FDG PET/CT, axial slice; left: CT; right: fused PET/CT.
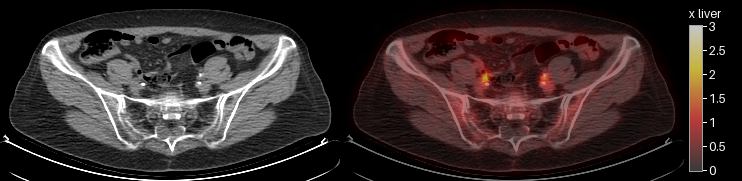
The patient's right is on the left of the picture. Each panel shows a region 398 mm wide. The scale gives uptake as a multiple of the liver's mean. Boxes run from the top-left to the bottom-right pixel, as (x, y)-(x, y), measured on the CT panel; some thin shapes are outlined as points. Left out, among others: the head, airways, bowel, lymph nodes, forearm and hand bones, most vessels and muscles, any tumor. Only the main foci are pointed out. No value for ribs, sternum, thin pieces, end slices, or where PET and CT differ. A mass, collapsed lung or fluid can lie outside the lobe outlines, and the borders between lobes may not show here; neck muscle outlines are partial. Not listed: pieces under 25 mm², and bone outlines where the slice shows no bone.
The slice passes through the pelvis.
Left iliac artery: (199, 73)-(203, 77). Right iliac artery: (130, 66)-(134, 70). Left iliac vein at (199, 81)-(210, 91). Right iliac vein at (129, 79)-(138, 89). The left deep back muscles are at (179, 141)-(197, 151). Right deep back muscles: (144, 140)-(167, 152). Left gluteus maximus (226, 112)-(273, 144): mean uptake 0.2 times the liver's. Right gluteus maximus, (64, 112)-(118, 146), mean uptake 0.3 times the liver's. The left gluteus medius is at outline (291, 61) (297, 65) (291, 91) (233, 126) (236, 112) (246, 97) (275, 78), mean uptake 0.3 times the liver's. Right gluteus medius outline (44, 67) (58, 71) (91, 95) (102, 107) (108, 122) (103, 123) (54, 97) (43, 79): mean uptake 0.3 times the liver's. Left iliopsoas (203, 55)-(272, 90): mean uptake 0.3 times the liver's. Right iliopsoas (74, 60)-(131, 92): mean uptake 0.4 times the liver's. Left ilium, outline (281, 36) (290, 38) (295, 46) (273, 73) (257, 81) (244, 93) (224, 138) (211, 147) (209, 144) (212, 140) (213, 124) (219, 118) (221, 96) (243, 87) (261, 74) (272, 61), mean uptake 0.5 times the liver's. Right ilium, outline (52, 40) (57, 41) (62, 56) (78, 73) (97, 87) (121, 95) (121, 114) (127, 122) (130, 142) (135, 147) (128, 147) (117, 137) (97, 92) (80, 78) (59, 69) (42, 53) (43, 47), mean uptake 0.5 times the liver's. The sacrum is at (122, 96)-(220, 150), mean uptake 0.3 times the liver's.